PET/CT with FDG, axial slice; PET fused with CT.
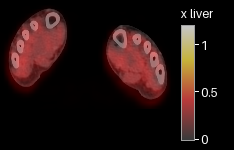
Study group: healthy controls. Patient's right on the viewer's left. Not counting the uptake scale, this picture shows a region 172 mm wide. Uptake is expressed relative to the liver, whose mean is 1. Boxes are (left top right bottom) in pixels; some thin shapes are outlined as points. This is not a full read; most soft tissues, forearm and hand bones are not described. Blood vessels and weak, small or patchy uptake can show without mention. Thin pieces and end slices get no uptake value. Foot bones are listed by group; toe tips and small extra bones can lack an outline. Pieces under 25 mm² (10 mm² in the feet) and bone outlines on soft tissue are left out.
Ankle or foot level.
| Structure | Location | Uptake |
|---|---|---|
| left metatarsals | outline 145,41 149,42 163,67 164,74 161,84 150,64 148,55 144,51 143,42 and (113 29 127 48) and (132 34 141 44) | about 0.2 x liver |
| right metatarsals | (12 30 29 68) and (45 12 59 28) and (30 21 38 30) | - |